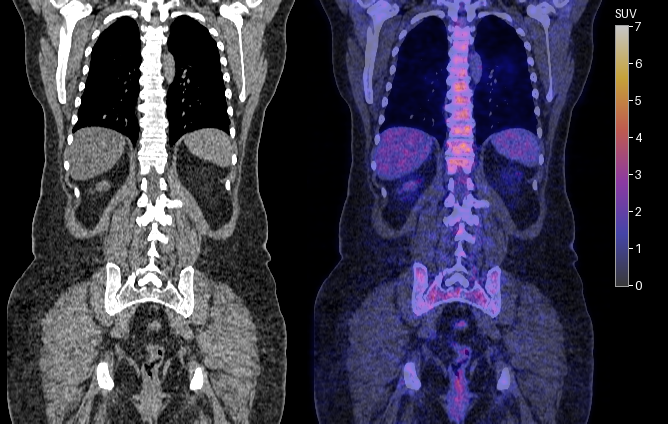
[18F]FDG PET/CT, coronal slice; left: CT; right: fused PET/CT.
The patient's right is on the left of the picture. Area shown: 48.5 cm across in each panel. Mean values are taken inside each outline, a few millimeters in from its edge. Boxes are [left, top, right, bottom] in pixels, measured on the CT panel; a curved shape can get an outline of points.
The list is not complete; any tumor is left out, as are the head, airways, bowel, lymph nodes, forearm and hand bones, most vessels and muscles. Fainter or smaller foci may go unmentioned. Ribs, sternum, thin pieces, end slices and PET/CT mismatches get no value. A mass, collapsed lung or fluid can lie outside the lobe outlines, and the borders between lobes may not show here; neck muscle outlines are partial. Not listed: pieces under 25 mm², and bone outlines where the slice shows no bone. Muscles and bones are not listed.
The plane lies in the back part of the trunk.
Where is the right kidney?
At [94, 180, 109, 190].
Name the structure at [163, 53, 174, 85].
Aorta.
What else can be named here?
Lower lobe of the right lung: [73, 58, 139, 143]; mean SUV 0.6
Liver: [69, 128, 125, 179]; mean SUV 1.9
Upper lobe of the right lung: [90, 17, 139, 68]; mean SUV 0.5
Spleen: [184, 129, 229, 166]; mean SUV 1.8
Lower lobe of the left lung: [166, 54, 229, 145]; mean SUV 0.7
Upper lobe of the left lung: [168, 15, 219, 70]; mean SUV 0.5